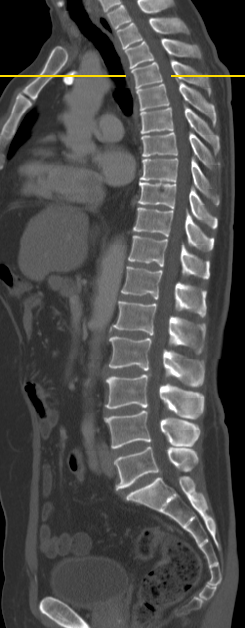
The yellow line on this side view shows where the following axial slice lies.
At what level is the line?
The line crosses the T4 vertebral body.
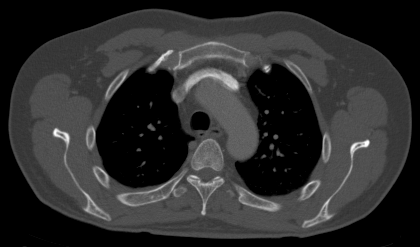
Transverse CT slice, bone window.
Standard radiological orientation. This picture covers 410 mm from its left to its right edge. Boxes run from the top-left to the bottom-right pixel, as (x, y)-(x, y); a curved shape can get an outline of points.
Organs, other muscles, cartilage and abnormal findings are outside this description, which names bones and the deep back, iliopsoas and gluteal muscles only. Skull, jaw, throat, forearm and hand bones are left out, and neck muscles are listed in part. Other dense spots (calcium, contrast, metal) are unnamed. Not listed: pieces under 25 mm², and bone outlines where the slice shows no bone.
T4 vertebra at (191, 139)-(223, 170) and outline (187, 177) (201, 182) (223, 179) (223, 183) (207, 197) (204, 213) (201, 213) (201, 194). Part of T5: (173, 187)-(186, 196) and (188, 174)-(198, 178) and (228, 190)-(234, 195). Left 1st rib at (264, 65)-(269, 72). Left 2nd rib: (284, 60)-(311, 92). Left 3rd rib at (322, 133)-(331, 161). Left 4th rib at (299, 180)-(320, 200). Left 5th rib: (236, 186)-(278, 210). Right 1st rib at (148, 53)-(166, 70). Right 2nd rib at (105, 70)-(127, 98). The right 3rd rib is at (87, 127)-(95, 149). Right 4th rib: (93, 167)-(109, 187). The right 5th rib is at outline (185, 170) (166, 198) (138, 206) (122, 203) (118, 198) (119, 194) (155, 190). The sternum is at (177, 41)-(245, 68). The left scapula is at outline (365, 139) (369, 144) (354, 153) (349, 175) (329, 202) (332, 215) (303, 226) (304, 220) (318, 213) (347, 174) (351, 162) (351, 145). Right scapula at outline (55, 128) (69, 135) (66, 162) (76, 181) (109, 214) (109, 219) (84, 209) (85, 198) (65, 166) (65, 144) (53, 135). Left deep back muscles at (210, 190)-(238, 213). Right deep back muscles at (170, 190)-(200, 212).